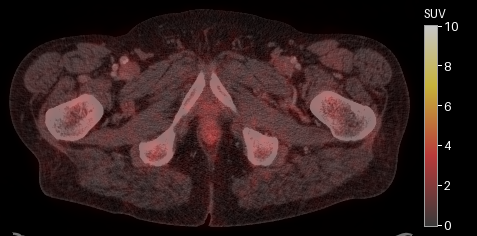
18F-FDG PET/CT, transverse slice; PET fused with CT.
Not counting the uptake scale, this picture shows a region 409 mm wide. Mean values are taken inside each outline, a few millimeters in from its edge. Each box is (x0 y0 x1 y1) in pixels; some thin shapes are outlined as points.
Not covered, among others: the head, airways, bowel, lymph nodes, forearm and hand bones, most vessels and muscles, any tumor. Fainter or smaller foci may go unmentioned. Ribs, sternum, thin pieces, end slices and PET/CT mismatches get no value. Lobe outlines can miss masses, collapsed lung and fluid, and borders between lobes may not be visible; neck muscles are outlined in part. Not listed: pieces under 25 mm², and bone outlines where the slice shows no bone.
Pelvis.
Left gluteus maximus, (235 148 370 207), SUVmean about 0.7. Right gluteus maximus, (68 150 188 206), SUVmean about 0.6. The left iliopsoas is at (308 67 333 89), SUVmean about 0.8. Right iliopsoas, (86 77 107 96), SUVmean about 0.9. Left ischium (240 125 277 164): SUVmean about 1.6. Left pubic bone outline 212,71 230,96 237,115 226,110 212,92: SUVmean about 1.5. Right ischium and pubic bone, outline 200,73 204,76 204,86 193,106 177,123 173,155 160,166 145,163 140,156 140,143 156,139 171,126 181,102, SUVmean about 1.6. Left femur (310 91 375 140): SUVmean about 1.2. Right femur, (45 94 102 140), SUVmean about 1.3.